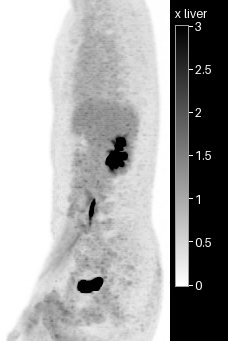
MIP of an FDG PET scan, lateral view, front of the body on the left, from the shoulders to the upper thighs; darker means more uptake.
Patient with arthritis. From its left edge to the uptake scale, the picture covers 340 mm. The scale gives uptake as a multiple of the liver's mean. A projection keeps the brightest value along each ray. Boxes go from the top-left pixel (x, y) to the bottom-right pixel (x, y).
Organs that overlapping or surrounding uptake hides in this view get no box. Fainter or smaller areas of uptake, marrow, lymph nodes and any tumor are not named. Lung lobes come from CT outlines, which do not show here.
Visible uptake, head to foot:
- Liver: (67, 95) to (137, 164); projected value about 1.2 x the liver's mean
- Urinary bladder: (73, 275) to (107, 295); peak above 3 times the liver's mean, the top of the scale
- Kidney region: (99, 126) to (133, 179); peak above 3 times the liver's mean, the top of the scale
Further increased uptake at (88, 198) to (95, 225) (peak above 3 times the liver's mean, the top of the scale) lies outside the named organs, though on this projection it may overlap them.